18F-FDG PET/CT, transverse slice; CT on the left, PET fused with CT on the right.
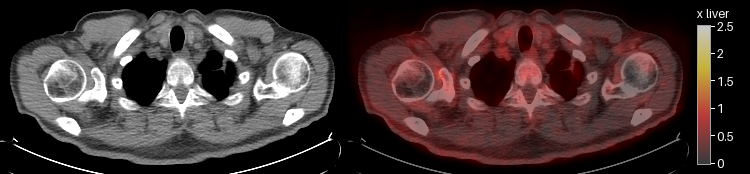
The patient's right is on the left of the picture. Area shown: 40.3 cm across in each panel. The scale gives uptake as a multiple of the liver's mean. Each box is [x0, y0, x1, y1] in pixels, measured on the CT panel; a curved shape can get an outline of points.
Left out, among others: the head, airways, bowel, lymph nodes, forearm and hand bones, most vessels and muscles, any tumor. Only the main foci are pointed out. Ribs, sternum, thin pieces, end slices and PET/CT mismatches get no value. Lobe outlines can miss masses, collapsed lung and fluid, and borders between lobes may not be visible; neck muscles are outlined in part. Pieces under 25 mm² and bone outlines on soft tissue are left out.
Lower neck and top of the chest.
Upper lobe of the left lung: [199, 51, 234, 99]. Upper lobe of the right lung, [122, 53, 166, 105], about 0.2 x liver. Left lobe of the thyroid: [182, 23, 193, 43]. Right lobe of the thyroid: [157, 22, 172, 45]. The left paraspinal muscles are at [187, 106, 210, 129], about 0.3 x liver. The right paraspinal muscles are at [151, 107, 177, 132], about 0.3 x liver. Left clavicle at [209, 25, 233, 45]. The right clavicle is at [114, 30, 138, 56]. Left humerus, [273, 53, 308, 93], about 0.2 x liver. The right humerus is at [44, 60, 86, 102], about 0.3 x liver. The left scapula is at [254, 79, 288, 99] and [284, 109, 303, 124], about 0.3 x liver. Right scapula, [76, 69, 107, 102] and [56, 117, 79, 134], about 0.4 x liver. Vertebrae (parts of two levels), [167, 62, 193, 84] and outline 191,89 205,103 186,106 182,115 177,107 158,104 171,90 177,102 182,105, about 0.7 x liver. Right ribs: [119, 53, 131, 65] and [110, 77, 122, 88] and [158, 84, 167, 97] and [119, 98, 136, 109]. The left ribs are at [225, 46, 237, 61] and [238, 71, 249, 83] and [195, 85, 206, 94] and [224, 93, 242, 104].